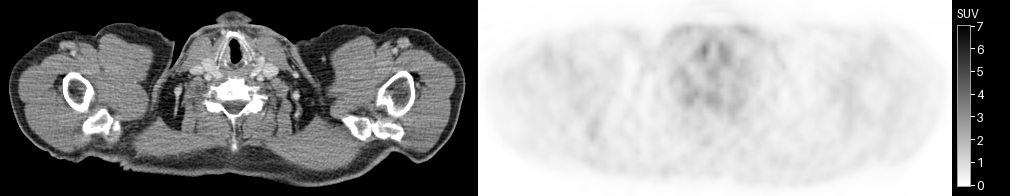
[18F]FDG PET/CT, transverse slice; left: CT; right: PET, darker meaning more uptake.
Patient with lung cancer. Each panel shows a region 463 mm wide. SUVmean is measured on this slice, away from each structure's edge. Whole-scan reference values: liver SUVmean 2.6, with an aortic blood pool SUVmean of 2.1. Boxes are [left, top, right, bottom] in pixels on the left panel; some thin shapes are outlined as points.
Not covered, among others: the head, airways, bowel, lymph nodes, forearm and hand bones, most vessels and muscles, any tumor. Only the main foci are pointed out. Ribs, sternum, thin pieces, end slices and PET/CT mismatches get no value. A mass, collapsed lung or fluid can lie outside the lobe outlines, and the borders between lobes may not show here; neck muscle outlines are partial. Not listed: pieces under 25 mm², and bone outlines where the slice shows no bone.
Lower neck.
Outlined structures:
- Left thyroid lobe: [251, 57, 264, 76]
- Right thyroid lobe: [202, 58, 221, 78]
- Left deep back muscles (part): [240, 114, 270, 141]; SUVmean about 0.9
- Right deep back muscles (part): [196, 114, 226, 141]; SUVmean about 0.9
- Left clavicle: [344, 117, 371, 138]; SUVmean about 0.7
- Right clavicle: [114, 123, 118, 130]
- Left humerus: [377, 70, 414, 118]; SUVmean about 0.5
- Right humerus: [63, 72, 92, 111]; SUVmean about 0.7
- Left scapula: [371, 114, 402, 139]; SUVmean about 0.6
- Right scapula: [84, 109, 112, 133]; SUVmean about 0.7
- Cervical vertebrae (parts of two levels): [205, 79, 263, 100] and [205, 101, 261, 120] and [243, 108, 261, 112]; SUVmean about 1.7